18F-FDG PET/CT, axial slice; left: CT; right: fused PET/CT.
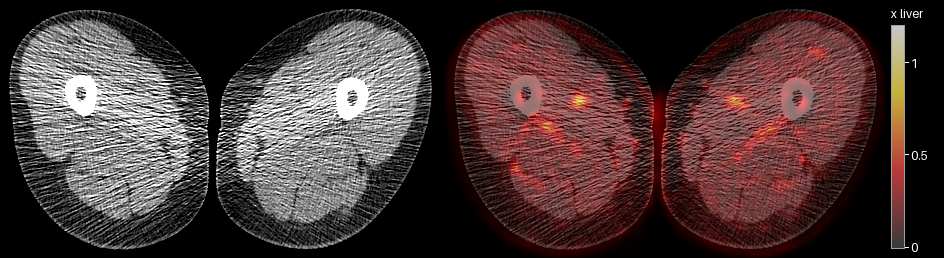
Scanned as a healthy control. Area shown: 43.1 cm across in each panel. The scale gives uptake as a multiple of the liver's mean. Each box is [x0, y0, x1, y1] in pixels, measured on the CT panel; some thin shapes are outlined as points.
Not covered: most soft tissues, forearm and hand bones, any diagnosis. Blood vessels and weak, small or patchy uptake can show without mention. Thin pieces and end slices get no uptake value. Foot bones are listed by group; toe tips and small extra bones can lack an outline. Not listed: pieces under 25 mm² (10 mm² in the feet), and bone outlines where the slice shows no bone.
Thigh level.
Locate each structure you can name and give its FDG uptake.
[{"structure": "left femur", "location": "[335, 77, 368, 120]", "uptake": "mean uptake 0.2 times the liver's"}, {"structure": "right femur", "location": "[64, 75, 97, 116]", "uptake": "mean uptake 0.2 times the liver's"}]